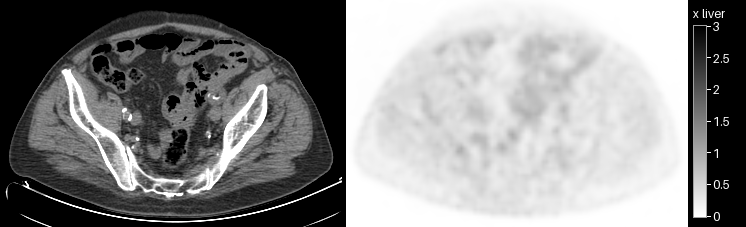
FDG PET/CT, axial slice; left: CT; right: PET, darker meaning more uptake.
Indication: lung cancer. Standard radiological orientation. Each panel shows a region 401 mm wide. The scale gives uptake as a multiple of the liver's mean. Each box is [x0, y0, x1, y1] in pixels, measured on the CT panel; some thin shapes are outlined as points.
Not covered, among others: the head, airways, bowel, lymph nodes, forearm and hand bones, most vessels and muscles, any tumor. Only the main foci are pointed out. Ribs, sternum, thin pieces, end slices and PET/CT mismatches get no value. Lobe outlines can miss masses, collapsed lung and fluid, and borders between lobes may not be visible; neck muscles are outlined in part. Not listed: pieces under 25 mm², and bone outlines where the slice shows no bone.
Pelvic level.
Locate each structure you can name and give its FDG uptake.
[{"structure": "left iliac artery", "location": "[215, 92, 224, 104]"}, {"structure": "right iliac artery", "location": "[122, 108, 131, 120]"}, {"structure": "left external iliac vein", "location": "[209, 104, 220, 121]"}, {"structure": "right iliac vein", "location": "[131, 112, 140, 124]"}, {"structure": "left gluteus maximus", "location": "[212, 154, 293, 195]", "uptake": "about 0.3 x liver"}, {"structure": "right gluteus maximus", "location": "outline 50,155 67,157 97,170 123,193 114,194 58,172 46,161", "uptake": "about 0.3 x liver"}, {"structure": "left gluteus medius", "location": "[244, 95, 309, 160]", "uptake": "about 0.4 x liver"}, {"structure": "right gluteus medius", "location": "outline 47,92 53,94 51,107 57,122 79,142 98,154 102,164 64,152 40,149 32,143 31,127 36,106 41,96", "uptake": "about 0.4 x liver"}, {"structure": "left gluteus minimus", "location": "outline 277,88 283,88 288,93 281,117 263,138 249,144 250,137 268,118 272,93", "uptake": "about 0.3 x liver"}, {"structure": "right gluteus minimus", "location": "outline 59,82 65,87 68,111 92,139 92,145 79,138 59,117 54,103 54,91", "uptake": "about 0.4 x liver"}, {"structure": "left iliopsoas muscle", "location": "outline 262,69 269,70 270,78 257,85 241,107 231,117 225,118 222,104 226,96 252,73", "uptake": "about 0.3 x liver"}, {"structure": "right iliopsoas muscle", "location": "[77, 77, 120, 130]", "uptake": "about 0.4 x liver"}, {"structure": "left iliac bone", "location": "outline 261,85 266,87 266,111 262,122 229,161 220,177 209,187 209,170 220,159 226,126", "uptake": "about 0.3 x liver"}, {"structure": "right iliac bone", "location": "outline 64,69 70,71 80,88 90,115 115,135 122,145 129,167 133,188 131,190 125,190 118,184 97,142 72,117 69,90 62,73", "uptake": "about 0.6 x liver"}, {"structure": "sacrum", "location": "outline 127,149 146,175 184,181 182,194 167,196 152,190 144,191 139,185 134,185 and [187, 170, 209, 193]", "uptake": "about 0.4 x liver"}]